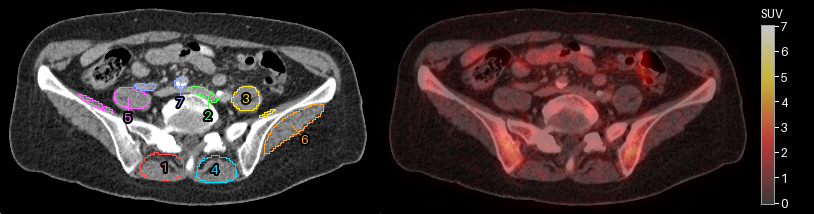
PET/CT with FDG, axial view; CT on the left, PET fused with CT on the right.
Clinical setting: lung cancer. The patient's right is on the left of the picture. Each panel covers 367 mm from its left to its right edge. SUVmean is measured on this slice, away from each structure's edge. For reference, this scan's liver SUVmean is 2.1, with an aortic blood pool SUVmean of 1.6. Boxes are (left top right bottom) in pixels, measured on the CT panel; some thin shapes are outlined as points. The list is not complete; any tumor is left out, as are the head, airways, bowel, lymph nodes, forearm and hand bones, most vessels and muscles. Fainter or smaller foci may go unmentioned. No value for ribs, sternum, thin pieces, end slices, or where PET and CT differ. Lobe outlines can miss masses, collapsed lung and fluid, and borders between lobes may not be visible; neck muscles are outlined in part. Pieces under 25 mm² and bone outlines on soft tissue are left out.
Pelvis.
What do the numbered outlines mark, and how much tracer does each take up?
1: right deep back muscles, SUVmean about 0.8
2: left iliac vein
3: left psoas and iliacus, SUVmean about 0.7
4: left deep back muscles, SUVmean about 0.8
5: right psoas and iliacus, SUVmean about 0.7
6: left gluteus medius, SUVmean about 0.7
7: right iliac artery
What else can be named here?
Left iliac artery: (217 91 230 102)
Right common iliac vein: (156 86 175 96)
Right gluteus medius: outline 48,94 73,101 93,115 109,134 112,150 63,116 50,102; SUVmean about 0.6
Left ilium: outline 331,77 335,80 335,90 329,100 299,108 270,126 261,143 258,159 245,176 237,151 247,140 251,126 300,103; SUVmean about 2.2
Right ilium: outline 42,64 71,94 124,121 124,128 139,152 139,160 130,173 117,157 110,131 92,111 76,100 40,88 37,72; SUVmean about 2.2
Sacrum: (127 120 186 146) and (225 123 246 140) and (205 132 219 142); SUVmean about 1.7
Vertebra: (162 95 216 122) and (205 141 221 151) and (164 143 178 151); SUVmean about 2.0